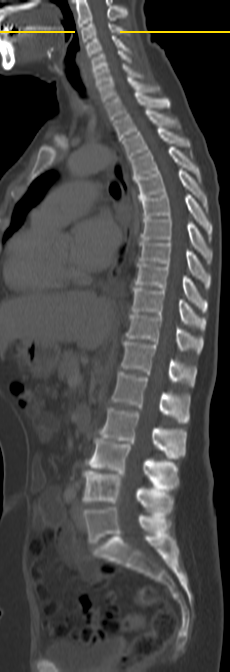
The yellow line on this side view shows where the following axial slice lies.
Level: C3.
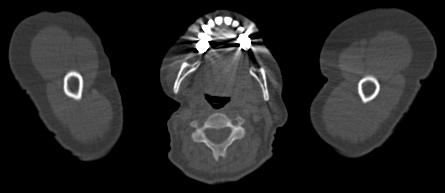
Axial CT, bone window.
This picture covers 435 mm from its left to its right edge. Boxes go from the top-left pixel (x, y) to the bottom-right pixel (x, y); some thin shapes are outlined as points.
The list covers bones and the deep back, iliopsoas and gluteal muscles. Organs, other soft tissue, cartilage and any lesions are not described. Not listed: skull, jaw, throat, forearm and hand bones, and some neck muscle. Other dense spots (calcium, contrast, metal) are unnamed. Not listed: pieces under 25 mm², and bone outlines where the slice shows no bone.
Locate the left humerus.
At (358, 73) to (379, 102).
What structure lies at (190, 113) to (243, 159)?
C3 vertebra.
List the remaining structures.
Right humerus: (63, 69) to (83, 100)